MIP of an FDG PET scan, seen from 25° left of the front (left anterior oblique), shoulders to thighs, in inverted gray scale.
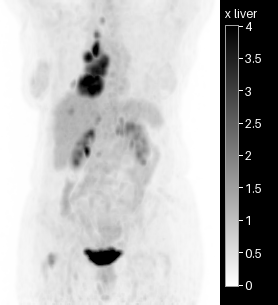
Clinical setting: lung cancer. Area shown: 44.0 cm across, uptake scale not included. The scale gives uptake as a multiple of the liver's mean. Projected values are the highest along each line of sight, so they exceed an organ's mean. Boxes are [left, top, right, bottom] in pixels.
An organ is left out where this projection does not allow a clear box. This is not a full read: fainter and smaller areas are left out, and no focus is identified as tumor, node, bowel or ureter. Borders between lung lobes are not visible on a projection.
The liver is at [52, 89, 131, 178], around 1.1 on the scale as projected. Spleen [120, 99, 161, 133]: around 0.8 on the scale as projected. The left kidney is at [118, 119, 152, 165], up to 2.3 x liver. Right kidney, [66, 125, 99, 175], peak above the display maximum of 4 x liver. The bladder is at [82, 247, 124, 268], peak above the display maximum of 4 x liver.
An area of increased uptake lies in the chest, right of the midline, covering [75, 29, 110, 98]; peak above the display maximum of 4 x liver.